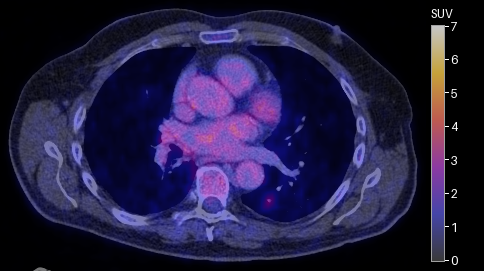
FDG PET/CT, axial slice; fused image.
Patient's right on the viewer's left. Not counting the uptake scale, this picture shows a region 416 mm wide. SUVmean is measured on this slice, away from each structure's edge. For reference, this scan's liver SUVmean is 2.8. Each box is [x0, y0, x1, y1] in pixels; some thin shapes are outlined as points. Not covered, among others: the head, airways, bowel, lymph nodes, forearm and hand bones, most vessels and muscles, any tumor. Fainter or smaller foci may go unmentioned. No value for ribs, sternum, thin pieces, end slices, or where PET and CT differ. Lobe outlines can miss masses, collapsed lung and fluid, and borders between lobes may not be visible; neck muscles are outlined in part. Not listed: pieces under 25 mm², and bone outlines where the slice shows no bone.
Thoracic level.
[{"structure": "lower lobe of the left lung", "location": "[243, 143, 353, 222]", "uptake": "mean SUV 0.8, well below the liver"}, {"structure": "lower lobe of the right lung", "location": "[90, 152, 196, 214]", "uptake": "mean SUV 0.8, well below the liver"}, {"structure": "middle lobe of the right lung", "location": "[104, 90, 171, 152]", "uptake": "mean SUV 0.6, well below the liver"}, {"structure": "upper lobe of the left lung", "location": "[249, 46, 354, 152]", "uptake": "mean SUV 0.6, well below the liver"}, {"structure": "upper lobe of the right lung", "location": "outline 180,47 193,47 194,52 180,67 170,91 156,102 110,116 103,132 106,142 116,152 107,152 90,165 84,148 86,121 104,83 138,53", "uptake": "mean SUV 0.5, well below the liver"}, {"structure": "heart muscle", "location": "[247, 87, 282, 120]", "uptake": "mean SUV 2.6, similar to the liver"}, {"structure": "left atrium", "location": "[191, 115, 254, 156]", "uptake": "mean SUV 2.6, similar to the liver"}, {"structure": "right atrium", "location": "[172, 72, 186, 103]"}, {"structure": "right ventricle", "location": "[214, 53, 257, 91]", "uptake": "mean SUV 1.9, below the liver"}, {"structure": "aorta", "location": "[187, 75, 231, 116] and [235, 161, 263, 189]", "uptake": "mean SUV 2.3, below the liver"}, {"structure": "left paraspinal muscles", "location": "[215, 223, 260, 242]", "uptake": "mean SUV 0.9"}, {"structure": "right paraspinal muscles", "location": "[161, 220, 205, 239]", "uptake": "mean SUV 1.1"}, {"structure": "left scapula", "location": "outline 376,169 380,172 379,178 373,185 364,190 357,208 334,223 357,204 366,177"}, {"structure": "right scapula", "location": "outline 47,141 53,143 61,154 59,181 66,194 75,201 75,205 64,194 57,182 58,162 46,151 44,146"}, {"structure": "sternum", "location": "[199, 29, 239, 43]"}, {"structure": "vertebrae (parts of two levels)", "location": "outline 201,167 222,170 228,181 228,192 225,206 216,196 207,196 200,208 207,214 226,210 245,223 233,219 207,222 196,216 175,222 178,212 188,212 198,206 195,189 197,170 and [206, 226, 213, 239]", "uptake": "mean SUV 2.4"}, {"structure": "right ribs", "location": "[121, 41, 154, 63] and [74, 107, 85, 132] and [72, 143, 80, 163] and [83, 173, 99, 197] and [114, 209, 146, 225]"}, {"structure": "left ribs", "location": "[341, 80, 356, 103] and [357, 118, 365, 134] and [354, 144, 363, 168] and [314, 180, 348, 220]"}]